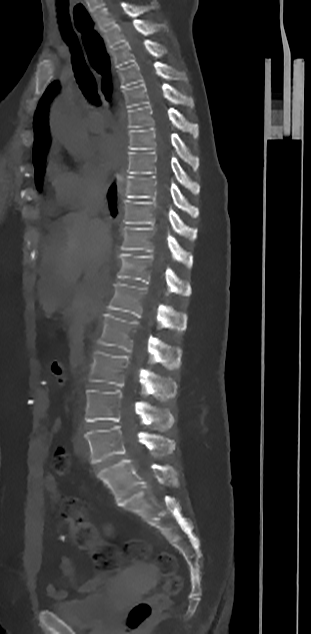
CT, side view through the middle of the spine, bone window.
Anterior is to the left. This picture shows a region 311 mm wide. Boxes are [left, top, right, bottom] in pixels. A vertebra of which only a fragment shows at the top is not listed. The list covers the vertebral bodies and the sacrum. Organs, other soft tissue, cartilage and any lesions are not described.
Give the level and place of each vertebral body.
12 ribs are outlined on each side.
Numbering runs down from C1 and counts 12 vertebrae as thoracic, with or without ribs. That leaves six lumbar vertebrae above the sacrum. Such a spine can be numbered in other ways too.
Vertebral levels from the top down:
- T1: [96, 8, 112, 24]
- T2: [104, 24, 123, 41]
- T3: [112, 43, 132, 63]
- T4: [118, 63, 142, 83]
- T5: [124, 84, 148, 103]
- T6: [129, 106, 153, 125]
- T7: [130, 128, 154, 147]
- T8: [129, 150, 155, 171]
- T9: [127, 174, 155, 195]
- T10: [124, 200, 154, 221]
- T11: [123, 226, 152, 249]
- T12: [121, 252, 152, 279]
- L1: [110, 282, 145, 313]
- L2: [102, 316, 137, 348]
- L3: [90, 350, 128, 383]
- L4: [85, 389, 120, 419]
- L5: [87, 426, 123, 461]
- L6: [99, 458, 144, 497]
- Sacrum and coccyx: [117, 488, 201, 617]